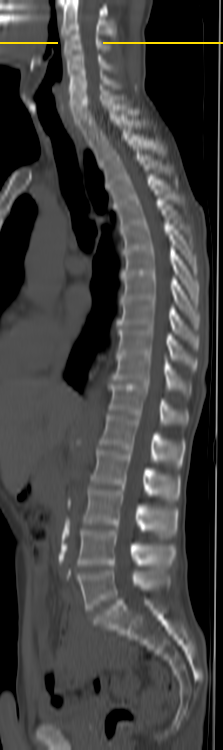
Sagittal CT along the spine; the yellow line, broken over the vertebra, marks the level of the next picture.
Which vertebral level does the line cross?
The line crosses the C3 vertebral body.
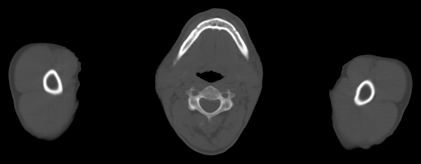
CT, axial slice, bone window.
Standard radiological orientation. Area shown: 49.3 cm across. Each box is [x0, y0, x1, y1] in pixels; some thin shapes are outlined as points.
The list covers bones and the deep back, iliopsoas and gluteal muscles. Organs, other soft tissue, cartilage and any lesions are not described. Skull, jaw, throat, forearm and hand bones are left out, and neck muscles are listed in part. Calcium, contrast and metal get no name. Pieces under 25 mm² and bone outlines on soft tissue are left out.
| Structure | Location |
|---|---|
| C3 | [186, 86, 234, 120] |
| left humerus | [354, 80, 374, 106] |
| right humerus | [43, 69, 62, 95] |